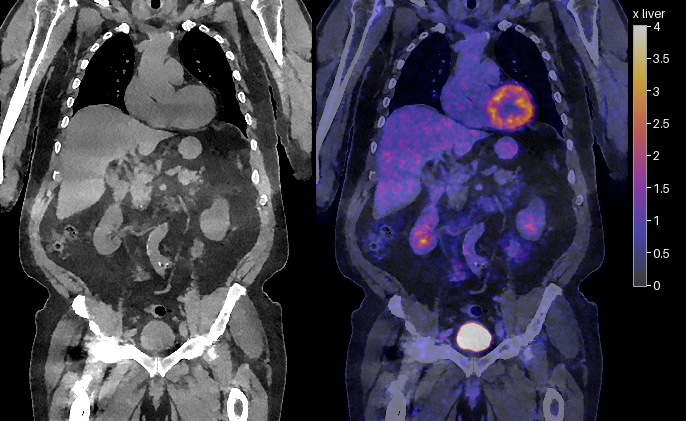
FDG PET/CT, coronal slice; left: CT; right: fused PET/CT.
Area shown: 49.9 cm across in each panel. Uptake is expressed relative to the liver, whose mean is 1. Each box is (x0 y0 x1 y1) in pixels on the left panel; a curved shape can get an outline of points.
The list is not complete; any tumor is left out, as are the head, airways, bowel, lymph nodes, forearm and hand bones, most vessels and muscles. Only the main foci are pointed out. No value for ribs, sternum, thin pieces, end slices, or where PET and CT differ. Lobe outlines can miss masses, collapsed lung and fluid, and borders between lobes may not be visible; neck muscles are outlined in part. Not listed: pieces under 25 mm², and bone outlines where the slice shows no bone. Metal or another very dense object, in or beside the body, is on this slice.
The plane lies in the middle of the trunk.
| Structure | Location | Uptake |
|---|---|---|
| bladder | (142 321 174 351) | peak above the display maximum of 4 x liver |
| gallbladder | (107 169 111 173) | - |
| left kidney | (200 199 229 239) | about 1.0 x liver |
| right kidney | (93 206 121 254) | about 1.4 x liver |
| liver | (56 104 172 218) | mean uptake on this slice 1.0 times the whole liver's mean |
| lower lobe of the left lung | (226 114 245 134) | - |
| lower lobe of the right lung | (73 104 83 111) | - |
| middle lobe of the right lung | (73 80 128 108) | about 0.2 x liver |
| upper lobe of the left lung | (179 29 240 116) | about 0.2 x liver |
| upper lobe of the right lung | (79 34 132 84) | about 0.2 x liver |
| pancreas | (130 177 150 206) and (175 166 201 184) and (142 166 150 173) | about 0.6 x liver |
| spleen | (238 162 240 166) | - |
| stomach with its contents | (178 136 201 158) | about 1.1 x liver |
| left lobe of the thyroid | (154 7 168 16) | - |
| right lobe of the thyroid | (144 9 153 18) | - |
| heart muscle | outline 190,84 199,84 207,87 215,101 215,113 213,118 203,126 182,129 169,124 163,104 165,102 170,105 175,118 183,124 195,124 203,120 209,111 209,101 203,91 190,89 184,93 176,93 175,91 178,87 | about 1.9 x liver |
| right atrium | (124 77 154 119) | about 0.9 x liver |
| left ventricle | (165 90 208 123) | about 1.7 x liver |
| right ventricle | (146 101 168 126) | about 0.8 x liver |
| aorta | (138 32 171 98) and (147 222 167 255) | about 0.8 x liver |
| left common iliac artery | (159 256 170 265) | - |
| left iliac artery | (177 296 182 300) | - |
| right common iliac artery | (155 265 163 274) | - |
| right external iliac artery | (131 325 135 331) | - |
| left iliac vein | (179 321 187 336) | - |
| right external iliac or femoral vein | (124 330 135 340) | - |
| portal or splenic vein | (135 169 153 181) and (165 169 176 174) and (129 147 134 154) | about 0.7 x liver |
| pulmonary artery | (164 59 182 81) | about 0.8 x liver |
| left gluteus medius | (243 309 258 336) | about 0.2 x liver |
| left gluteus minimus | (230 300 245 344) | about 0.3 x liver |
| left iliopsoas muscle | (183 285 229 333) and (216 352 234 385) | about 0.2 x liver |
| right iliopsoas muscle | (87 299 121 338) | about 0.2 x liver |
| left iliac bone, acetabulum and pubis | outline 233,284 238,284 246,290 232,304 222,333 217,338 206,342 201,355 191,359 181,358 163,376 160,375 157,370 157,360 179,349 190,337 206,335 225,305 230,286 | about 0.4 x liver |
| right pelvic bone | outline 77,295 83,296 88,318 95,322 104,337 111,337 119,345 133,345 146,356 156,360 156,370 152,376 135,359 120,359 105,363 96,358 94,355 98,340 96,335 90,329 89,320 77,314 72,306 72,301 | about 0.5 x liver |
| left clavicle | (204 0 212 1) | - |
| right clavicle | (95 0 107 4) | - |
| left femur | (227 387 248 420) and (208 345 216 359) | about 0.2 x liver |
| right femur | (69 390 89 420) | about 0.1 x liver |
| left humerus | (252 0 282 64) | about 0.3 x liver |
| right humerus | outline 37,0 61,0 62,11 51,27 47,44 31,77 22,106 15,117 14,124 1,150 0,181 0,134 2,121 18,83 18,76 23,68 30,36 34,30 35,19 37,18 35,13 | about 0.3 x liver |
| right scapula | (69 0 76 4) | - |
| right ribs | (115 22 128 33) and (103 32 111 38) and (90 44 97 50) and (80 59 87 68) and (72 79 79 88) and (66 97 72 106) and (61 116 67 126) and (55 142 59 153) and (53 171 57 179) | - |
| left ribs | (182 20 194 29) and (200 25 208 31) and (214 35 222 41) and (226 51 234 58) and (233 70 239 79) and (238 92 243 101) and (244 114 250 124) and (251 139 256 149) and (251 170 258 183) | - |
On PET there is increased uptake at (99 231 104 235) and (102 235 112 244), in or next to the right kidney (highest among them: up to 3.6 x liver).